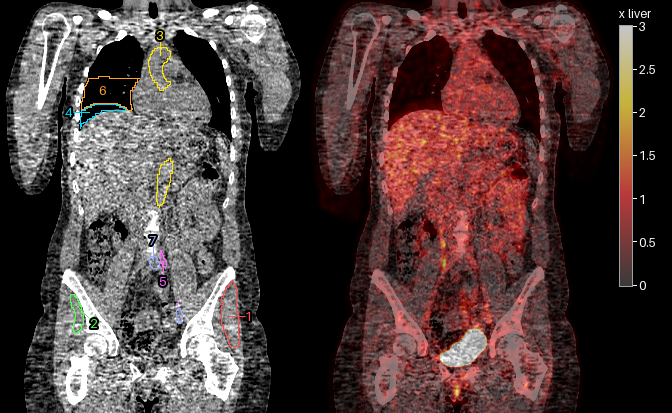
FDG PET/CT, coronal reformat; CT on the left, PET fused with CT on the right.
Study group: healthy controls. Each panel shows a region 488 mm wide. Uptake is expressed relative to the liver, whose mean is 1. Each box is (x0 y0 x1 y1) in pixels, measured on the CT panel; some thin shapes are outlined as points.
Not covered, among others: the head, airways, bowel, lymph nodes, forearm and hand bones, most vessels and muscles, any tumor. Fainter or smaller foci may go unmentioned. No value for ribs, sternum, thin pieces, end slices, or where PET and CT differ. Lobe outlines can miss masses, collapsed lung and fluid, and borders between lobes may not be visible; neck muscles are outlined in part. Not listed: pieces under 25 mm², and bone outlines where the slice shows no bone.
The plane lies in the middle of the trunk.
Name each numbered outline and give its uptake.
1: left gluteus medius, about 0.2 x liver
2: right gluteus minimus, about 0.3 x liver
3: aorta, about 0.8 x liver
4: lower lobe of the right lung, about 0.5 x liver
5: left common iliac artery
6: middle lobe of the right lung, about 0.2 x liver
7: left iliac or femoral vein
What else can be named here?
Bladder: outline 165,343 167,343 168,348 164,355 151,362 140,361 139,359 142,359 143,357 153,356 159,347; peak above the display maximum of 3 x liver
Liver: (75 111 187 227); mean uptake on this slice 1.0 times the whole liver's mean
Lower lobe of the left lung: (209 120 230 140)
Upper lobe of the left lung: (173 32 230 122); about 0.2 x liver
Upper lobe of the right lung: (88 37 142 77); about 0.3 x liver
Pancreas: (176 164 196 184); about 0.7 x liver
Spleen: (215 138 228 175)
Stomach with its contents: (173 133 207 163); about 0.6 x liver
Left lobe of the thyroid: (158 0 163 17)
Right lobe of the thyroid: (141 0 147 11)
Heart muscle: outline 182,82 192,82 200,86 208,97 210,107 208,118 197,128 185,128 178,125 168,112 167,100 181,122 196,123 205,115 205,100 198,89 185,87 181,85; about 0.5 x liver
Right atrium: (132 78 165 118); about 0.9 x liver
Left ventricle: (166 85 205 122); about 0.7 x liver
Right ventricle: (158 113 166 118)
Right iliac artery: (129 259 145 280) and (117 300 122 312)
Right external iliac vein: (115 312 119 326)
Right iliac vein: (138 252 141 260)
IVC: (132 170 149 204); about 0.7 x liver
Pulmonary artery: (165 59 178 72); about 0.9 x liver
Right gluteus medius: (54 287 72 349); about 0.2 x liver
Left gluteus minimus: (213 300 225 348); about 0.3 x liver
Left iliopsoas muscle: (169 236 219 318); about 0.2 x liver
Right iliopsoas muscle: outline 127,237 133,239 133,255 126,272 119,308 112,323 108,324 103,320 94,303 82,288 79,277 83,277 88,283 102,291 105,288 107,274 113,258; about 0.2 x liver
Left iliac bone and acetabulum: outline 228,267 233,269 234,277 224,287 214,303 210,318 212,333 209,336 196,336 194,339 188,340 185,344 186,353 182,356 179,344 188,321 203,307 213,292 221,274; about 0.6 x liver
Left pubis: (156 366 166 383)
Right iliac bone and acetabulum: outline 66,269 69,269 76,277 93,307 114,334 117,341 117,349 119,350 114,355 110,355 100,337 90,336 87,333 87,318 80,300 69,286 62,283 62,277; about 0.6 x liver
Right pubis: (129 363 141 378)
Left clavicle: (204 9 217 17)
Right clavicle: (98 10 109 20)
Left femur: (188 334 237 400); about 0.4 x liver
Right femur: (65 334 106 405); about 0.4 x liver
Left humerus: (240 13 265 43); about 0.3 x liver
Right humerus: (37 13 69 110); about 0.3 x liver
Left scapula: (246 4 258 14) and (225 15 232 24); about 0.2 x liver
Right scapula: (73 15 81 22)
Vertebrae (parts of two levels): (146 220 155 229) and (146 234 154 244)
Right ribs: (115 31 125 40) and (97 47 101 53) and (85 67 87 75) and (79 85 83 93) and (75 98 80 106) and (75 110 79 121) and (73 129 77 141) and (70 154 73 164) and (73 182 78 192) and (79 206 83 213)
Left ribs: (184 28 196 37) and (209 41 215 49) and (221 60 225 68) and (225 76 229 84) and (229 92 233 100) and (230 108 234 118) and (231 126 234 137) and (231 149 234 160) and (229 173 233 184) and (223 199 227 207)
On PET there is increased uptake at (131 328 177 365), in or next to the bladder (peak above the display maximum of 3 x liver). The bladder's area of uptake on PET is larger than its outline on the CT.
Focal uptake in the region below the hip bones, near the midline, at (146 390 148 394): up to 2.3 x liver.